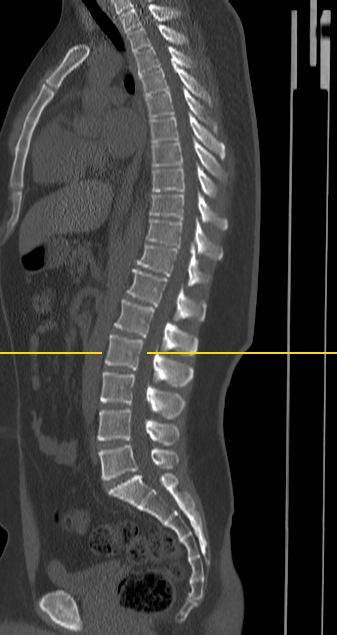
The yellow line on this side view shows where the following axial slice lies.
The line runs through the body of L2.
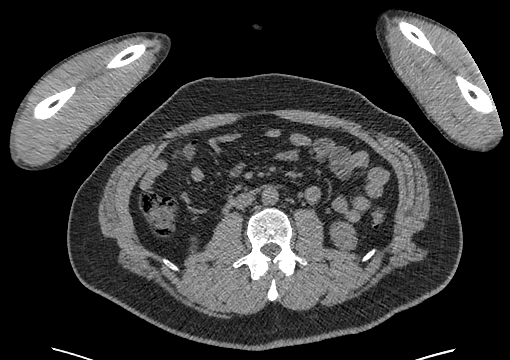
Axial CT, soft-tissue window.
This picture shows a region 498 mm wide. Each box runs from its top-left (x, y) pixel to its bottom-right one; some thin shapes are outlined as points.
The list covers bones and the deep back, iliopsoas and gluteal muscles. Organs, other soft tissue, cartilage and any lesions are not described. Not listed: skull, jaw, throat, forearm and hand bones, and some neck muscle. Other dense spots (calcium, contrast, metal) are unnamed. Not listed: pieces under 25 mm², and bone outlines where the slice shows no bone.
| Structure | Location |
|---|---|
| part of L1 | (269, 281) to (277, 299) and (259, 261) to (266, 274) and (279, 263) to (285, 271) |
| L2 | (233, 209) to (306, 279) |
| left rib 12 | (363, 249) to (374, 260) |
| right rib 12 | (164, 259) to (177, 269) |
| left paraspinal muscles | (281, 261) to (355, 306) |
| right paraspinal muscles | (187, 269) to (266, 312) |
| left psoas muscle | (293, 210) to (321, 252) |
| right psoas muscle | (210, 215) to (243, 258) |